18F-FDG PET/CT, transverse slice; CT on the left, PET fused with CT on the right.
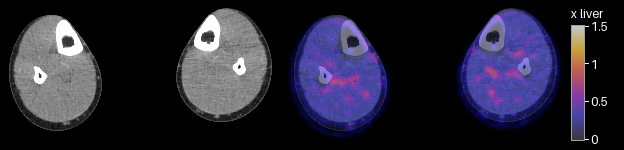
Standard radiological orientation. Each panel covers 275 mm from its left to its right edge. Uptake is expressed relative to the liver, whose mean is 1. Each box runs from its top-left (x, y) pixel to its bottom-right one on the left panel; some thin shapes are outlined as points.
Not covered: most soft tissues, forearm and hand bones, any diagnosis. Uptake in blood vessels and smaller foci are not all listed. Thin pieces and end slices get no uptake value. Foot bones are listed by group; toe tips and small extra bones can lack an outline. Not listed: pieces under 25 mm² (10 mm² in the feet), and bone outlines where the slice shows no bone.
Lower legs.
[{"structure": "left fibula", "location": "(233, 58) to (245, 75)"}, {"structure": "right fibula", "location": "(34, 66) to (46, 84)"}, {"structure": "left tibia", "location": "(194, 15) to (219, 52)", "uptake": "mean uptake 0.1 times the liver's"}, {"structure": "right tibia", "location": "(55, 20) to (82, 56)", "uptake": "mean uptake 0.1 times the liver's"}]